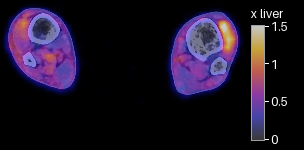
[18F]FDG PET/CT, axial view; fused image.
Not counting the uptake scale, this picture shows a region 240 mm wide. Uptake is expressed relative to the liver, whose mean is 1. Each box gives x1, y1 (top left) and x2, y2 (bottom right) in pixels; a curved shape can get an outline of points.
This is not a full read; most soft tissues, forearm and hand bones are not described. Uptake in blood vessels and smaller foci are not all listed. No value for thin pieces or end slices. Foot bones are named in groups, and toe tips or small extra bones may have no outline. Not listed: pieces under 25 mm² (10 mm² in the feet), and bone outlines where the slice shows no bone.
Lower legs.
Left fibula x1=211 y1=56 x2=227 y2=75: mean uptake 0.1 times the liver's. Right fibula at x1=22 y1=53 x2=35 y2=66. The left tibia is at x1=185 y1=18 x2=224 y2=63, mean uptake 0.1 times the liver's. Right tibia, x1=27 y1=13 x2=60 y2=44, mean uptake 0.1 times the liver's.
A focus of increased uptake lies in the left lower leg, next to the left tibia, at x1=218 y1=20 x2=235 y2=52; peak above 1.5 times the liver's mean, the top of the scale. Blood vessels and other physiologic uptake can look like this, as can disease.